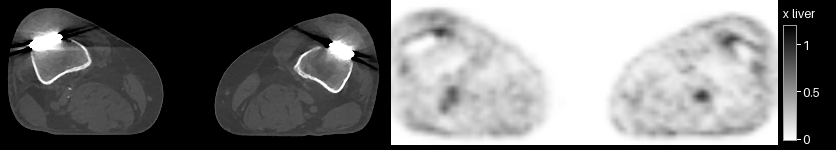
[18F]FDG PET/CT, axial view (bone window); CT on the left, PET in inverted gray scale on the right.
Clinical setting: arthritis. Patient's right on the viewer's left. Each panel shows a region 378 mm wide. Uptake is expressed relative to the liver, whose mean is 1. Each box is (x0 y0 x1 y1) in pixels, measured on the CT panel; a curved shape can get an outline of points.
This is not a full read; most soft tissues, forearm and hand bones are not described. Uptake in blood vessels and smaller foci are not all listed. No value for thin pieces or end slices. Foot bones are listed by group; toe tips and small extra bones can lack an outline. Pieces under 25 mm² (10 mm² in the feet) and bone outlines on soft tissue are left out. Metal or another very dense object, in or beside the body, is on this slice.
Thighs.
Structures:
Left femur: (294 37 359 92); mean uptake 0.2 times the liver's
Right femur: (28 27 92 85); mean uptake 0.2 times the liver's outside the focus
There is a focus of increased uptake in the right femur (peak uptake 1.0 times the liver's mean), at (44 29 54 34). A blood vessel, other physiologic uptake, inflammation or a lesion can look like this.